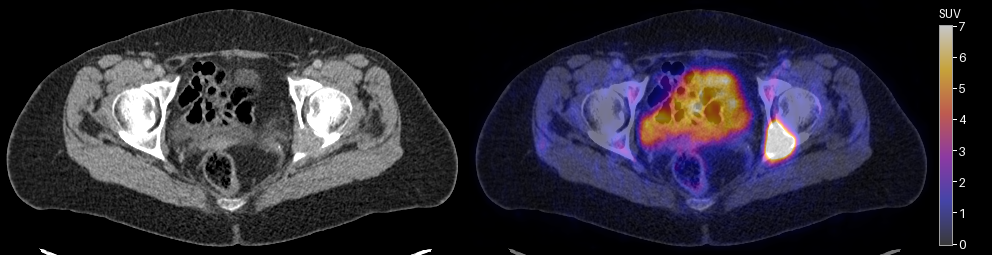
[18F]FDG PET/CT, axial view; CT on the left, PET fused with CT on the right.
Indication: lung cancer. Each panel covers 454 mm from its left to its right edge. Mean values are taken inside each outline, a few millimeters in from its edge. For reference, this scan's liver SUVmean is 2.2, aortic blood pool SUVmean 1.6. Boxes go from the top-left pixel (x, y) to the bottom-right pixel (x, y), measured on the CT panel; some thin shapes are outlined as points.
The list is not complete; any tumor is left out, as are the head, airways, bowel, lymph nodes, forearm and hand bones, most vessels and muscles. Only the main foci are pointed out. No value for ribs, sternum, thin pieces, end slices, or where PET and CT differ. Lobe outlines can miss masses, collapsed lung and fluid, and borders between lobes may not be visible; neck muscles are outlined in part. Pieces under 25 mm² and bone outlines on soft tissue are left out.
Pelvis.
| Structure | Location | Uptake |
|---|---|---|
| urinary bladder | (235, 70) to (258, 84) | peak over SUV 7, where the scale ends |
| left external iliac or femoral artery | (312, 59) to (322, 67) | - |
| right external iliac or femoral artery | (144, 59) to (151, 67) | - |
| left external iliac or femoral vein | (303, 65) to (313, 75) | - |
| right external iliac or femoral vein | (154, 65) to (163, 75) | - |
| left gluteus maximus | outline (389, 142) (397, 145) (397, 157) (374, 174) (321, 187) (270, 206) (260, 203) (264, 188) (274, 182) (341, 154) | SUVmean about 0.6 |
| right gluteus maximus | outline (74, 142) (122, 151) (175, 181) (196, 187) (205, 196) (207, 204) (203, 209) (197, 209) (171, 203) (128, 184) (97, 177) (75, 160) (71, 150) | SUVmean about 0.7 |
| left gluteus medius | (369, 138) to (380, 144) | - |
| right gluteus medius | (64, 85) to (94, 141) | SUVmean about 1.0 |
| left gluteus minimus | (361, 99) to (371, 121) | - |
| right gluteus minimus | outline (94, 90) (97, 90) (97, 112) (110, 127) (111, 133) (98, 126) (87, 112) (87, 102) | - |
| left iliopsoas | (315, 61) to (353, 81) | SUVmean about 0.9 |
| right iliopsoas | (112, 61) to (150, 81) | SUVmean about 0.8 |
| left hip bone around the acetabulum | outline (288, 78) (294, 81) (310, 79) (320, 85) (310, 101) (309, 95) (303, 102) (303, 110) (310, 114) (318, 127) (339, 134) (333, 143) (315, 147) (296, 161) (294, 156) (301, 146) (301, 128) | SUVmean about 2.0 away from the focus |
| right hip bone around the acetabulum | outline (177, 78) (176, 90) (165, 107) (160, 128) (159, 147) (163, 158) (158, 158) (127, 143) (121, 133) (139, 130) (149, 118) (152, 104) (140, 89) (143, 85) (173, 82) | SUVmean about 1.4 |
| coccyx or lowest sacrum | (223, 199) to (242, 209) | - |
| left femur | (307, 87) to (352, 134) | SUVmean about 0.8 |
| right femur | (112, 88) to (154, 133) | SUVmean about 0.6 |
Increased uptake in or close to the urinary bladder lies at (172, 71) to (278, 143); peak over SUV 7, where the scale ends.
A focus of increased uptake lies at the edge of the left hip bone around the acetabulum, at (295, 119) to (326, 161); peak over SUV 7, where the scale ends.